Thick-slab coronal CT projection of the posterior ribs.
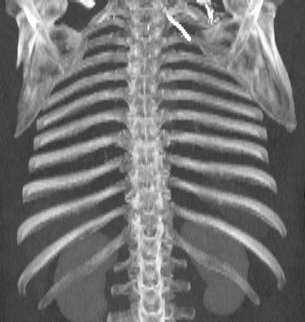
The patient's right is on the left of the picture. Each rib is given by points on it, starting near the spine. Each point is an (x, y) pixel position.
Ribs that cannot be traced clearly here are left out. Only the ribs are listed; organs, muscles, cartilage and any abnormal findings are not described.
Right 1st rib: (117, 9) (96, 17)
Right 2nd rib: (117, 21) (96, 28)
Right 3rd rib: (117, 39) (96, 41)
Right 4th rib: (116, 55) (95, 60)
Right 5th rib: (115, 74) (94, 80) (73, 89)
Right 6th rib: (114, 93) (93, 98) (72, 108)
Right 7th rib: (114, 114) (93, 119) (73, 129)
Right 8th rib: (115, 139) (94, 144) (74, 152)
Right 9th rib: (116, 162) (96, 171) (76, 179)
Right 10th rib: (119, 186) (99, 197) (79, 206)
Right 11th rib: (120, 210) (100, 221) (79, 232)
Right 12th rib: (121, 239) (100, 257) (80, 272)
Left 1st rib: (175, 9) (196, 12)
Left 2nd rib: (175, 19) (196, 23)
Left 3rd rib: (176, 38) (196, 41)
Left 4th rib: (175, 56) (196, 59)
Left 5th rib: (173, 75) (194, 76) (215, 82)
Left 6th rib: (172, 93) (193, 96) (214, 101)
Left 7th rib: (172, 113) (193, 116) (214, 121)
Left 8th rib: (173, 137) (194, 138) (215, 143)
Left 9th rib: (175, 160) (196, 165) (217, 170)
Left 10th rib: (177, 182) (199, 191) (220, 198)
Left 11th rib: (179, 211) (200, 219) (221, 227)
Left 12th rib: (179, 241) (200, 257) (221, 266)